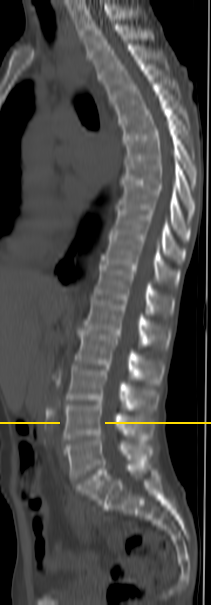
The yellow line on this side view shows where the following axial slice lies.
The slice is at L4.
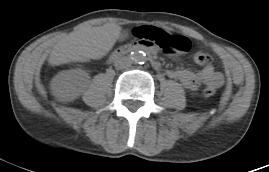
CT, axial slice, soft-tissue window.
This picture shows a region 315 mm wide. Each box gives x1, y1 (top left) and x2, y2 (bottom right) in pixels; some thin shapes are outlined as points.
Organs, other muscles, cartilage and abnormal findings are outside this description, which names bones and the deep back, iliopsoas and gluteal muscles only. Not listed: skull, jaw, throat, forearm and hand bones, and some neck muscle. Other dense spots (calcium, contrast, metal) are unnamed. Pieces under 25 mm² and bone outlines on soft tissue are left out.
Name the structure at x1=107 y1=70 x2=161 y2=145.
L4 vertebra.
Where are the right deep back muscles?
At x1=84 y1=115 x2=127 y2=150.
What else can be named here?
Right psoas: x1=83 y1=72 x2=113 y2=106
Left psoas: x1=159 y1=78 x2=184 y2=108
Left deep back muscles: x1=137 y1=116 x2=179 y2=153